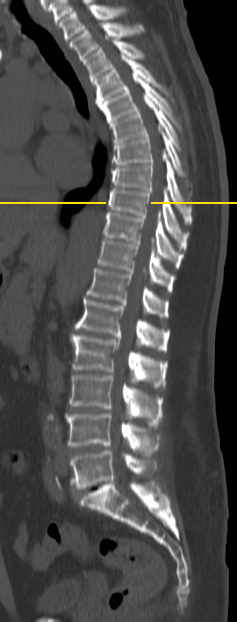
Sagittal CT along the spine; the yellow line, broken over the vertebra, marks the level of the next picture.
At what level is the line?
The line crosses the T9 vertebral body.
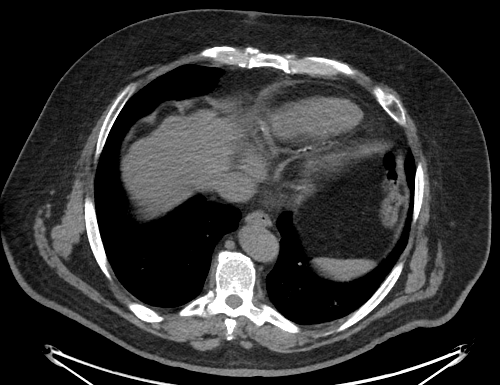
Transverse CT slice, soft-tissue window.
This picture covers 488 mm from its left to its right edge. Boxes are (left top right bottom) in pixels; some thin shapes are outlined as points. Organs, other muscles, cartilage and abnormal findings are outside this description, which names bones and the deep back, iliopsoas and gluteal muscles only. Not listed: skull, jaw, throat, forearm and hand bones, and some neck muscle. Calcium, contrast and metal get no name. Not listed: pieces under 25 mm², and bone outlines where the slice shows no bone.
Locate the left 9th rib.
Outline 263,306 273,310 294,328 292,330 284,329 268,321 264,311 260,308.
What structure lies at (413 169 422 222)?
Left 7th rib.
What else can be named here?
Left 6th rib: (382 97 404 124)
Right 9th rib: (179 292 213 315)
Left 8th rib: outline 397,269 396,279 381,300 360,319 337,331
Sternum: (248 52 287 70)
Part of T8: (225 319 235 332)
Left deep back muscles: (236 319 289 347)
Right deep back muscles: (170 316 224 337)
Right 8th rib: (131 306 162 321)
T9 vertebra: (210 254 263 324)
Right 6th rib: outline 128,89 129,93 96,158 98,138 106,117 118,98
Right 7th rib: outline 89,207 110,279 97,262 89,242 86,226